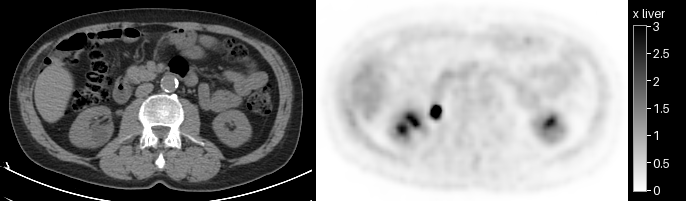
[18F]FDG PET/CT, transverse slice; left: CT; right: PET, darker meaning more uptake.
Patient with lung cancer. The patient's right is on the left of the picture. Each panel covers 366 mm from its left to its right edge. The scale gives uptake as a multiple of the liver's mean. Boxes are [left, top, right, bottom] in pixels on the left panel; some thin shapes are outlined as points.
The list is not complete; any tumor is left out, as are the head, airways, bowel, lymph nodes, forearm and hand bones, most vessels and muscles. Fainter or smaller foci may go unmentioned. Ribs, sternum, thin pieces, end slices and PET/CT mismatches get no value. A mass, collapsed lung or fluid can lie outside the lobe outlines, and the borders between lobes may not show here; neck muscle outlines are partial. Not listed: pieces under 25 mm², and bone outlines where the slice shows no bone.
The slice passes through the abdomen.
Structures:
- Left kidney: [212, 110, 251, 146]; mean uptake 1.2 times the liver's
- Right kidney: [69, 106, 112, 147]
- Liver: [34, 60, 73, 122]; mean uptake on this slice 0.9 times the whole liver's mean
- Pancreas: [126, 65, 153, 82]; mean uptake 0.8 times the liver's
- Aorta: [161, 74, 178, 91]; mean uptake 0.6 times the liver's
- Inferior vena cava: [135, 83, 152, 96]
- Left deep back muscles: [167, 144, 216, 178]; mean uptake 0.3 times the liver's
- Right deep back muscles: [102, 146, 153, 177]; mean uptake 0.4 times the liver's
- Left psoas: [183, 101, 198, 134]; mean uptake 0.4 times the liver's
- Right psoas: [121, 102, 138, 135]; mean uptake 0.5 times the liver's
- Vertebrae (parts of two levels): [139, 95, 182, 148] and [148, 135, 156, 145] and [165, 136, 173, 145] and [187, 136, 202, 144] and [156, 155, 163, 166]
Increased uptake in or close to the left kidney lies at [229, 118, 238, 127]; peak uptake 2.8 times the liver's mean. On PET there is increased uptake at [81, 123, 91, 134] and [89, 113, 103, 126], in or next to the right kidney (highest among them: peak over 3 x liver, where the scale ends).
There is also increased uptake at [114, 105, 125, 118] (peak over 3 x liver, where the scale ends).